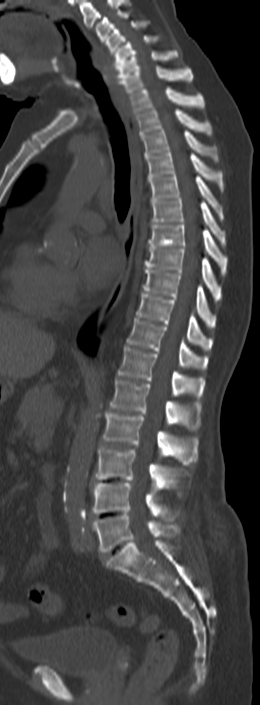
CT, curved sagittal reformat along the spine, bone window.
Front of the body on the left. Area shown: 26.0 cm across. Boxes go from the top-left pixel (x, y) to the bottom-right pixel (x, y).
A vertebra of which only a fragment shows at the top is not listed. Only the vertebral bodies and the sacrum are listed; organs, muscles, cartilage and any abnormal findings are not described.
Vertebral levels from the top down:
- C2: (80, 3) to (101, 26) (body and dens)
- C3: (96, 20) to (110, 37)
- C4: (107, 32) to (121, 48)
- C5: (116, 45) to (132, 59)
- C6: (119, 60) to (136, 76)
- C7: (124, 74) to (141, 90)
- T1: (131, 93) to (150, 110)
- T2: (137, 112) to (159, 131)
- T3: (144, 132) to (166, 152)
- T4: (148, 155) to (172, 176)
- T5: (151, 177) to (179, 197)
- T6: (152, 201) to (182, 221)
- T7: (151, 225) to (183, 245)
- T8: (150, 248) to (183, 269)
- T9: (147, 271) to (179, 295)
- T10: (137, 297) to (172, 320)
- T11: (128, 321) to (163, 349)
- T12: (121, 351) to (154, 377)
- L1: (111, 381) to (149, 410)
- L2: (105, 414) to (141, 440)
- L3: (97, 449) to (133, 479)
- L4: (94, 483) to (129, 512)
- L5: (94, 516) to (130, 551)
- Sacrum and coccyx: (106, 540) to (216, 695)